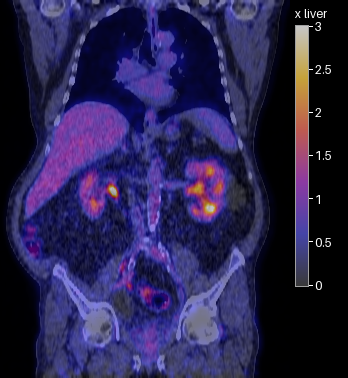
FDG PET/CT, coronal slice; fused image.
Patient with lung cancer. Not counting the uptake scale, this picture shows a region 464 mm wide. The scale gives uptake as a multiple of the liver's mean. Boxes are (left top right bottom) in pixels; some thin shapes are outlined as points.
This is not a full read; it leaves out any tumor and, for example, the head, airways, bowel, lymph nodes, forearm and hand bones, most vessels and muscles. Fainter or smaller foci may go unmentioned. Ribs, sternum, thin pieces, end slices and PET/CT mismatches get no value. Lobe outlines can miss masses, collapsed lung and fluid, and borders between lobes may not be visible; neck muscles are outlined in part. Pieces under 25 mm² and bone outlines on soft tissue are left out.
The plane lies in the middle of the trunk.
The left adrenal gland is at (166 147 173 155). Right adrenal gland at (114 141 126 161). Left kidney (185 162 230 221): mean uptake 1.4 times the liver's. The right kidney is at (79 175 104 218), mean uptake 1.2 times the liver's. Liver, (23 100 129 218) and (133 134 139 149), mean uptake on this slice 1.0 times the whole liver's mean. Left lower lobe, (160 87 229 121), mean uptake 0.3 times the liver's. The right lower lobe is at outline 122,87 142,103 142,130 139,127 135,127 124,111 117,108 112,102 103,102 102,99 80,99 79,102 73,102 69,108 66,108 70,94 112,94 113,91 121,91, mean uptake 0.3 times the liver's. Right middle lobe (72 75 122 93): mean uptake 0.2 times the liver's. The left upper lobe is at (159 9 222 90), mean uptake 0.3 times the liver's. Right upper lobe (76 9 145 80): mean uptake 0.2 times the liver's. Spleen (174 109 236 152): mean uptake 0.6 times the liver's. Stomach (157 125 179 140): mean uptake 0.5 times the liver's. Left atrium, (133 78 168 105), mean uptake 0.8 times the liver's. Aorta, (146 162 160 227) and (157 31 173 46), mean uptake 0.8 times the liver's. Left iliac artery: outline 158,244 162,244 167,250 170,265 175,272 176,280 174,280 172,274 169,274 168,269 166,268 165,259 158,249. The right iliac artery is at (120 259 134 283). Left iliac vein, (145 244 162 261) and (176 287 183 302), mean uptake 0.9 times the liver's. The right common iliac vein is at (130 241 138 258). Right iliac vein: (116 284 122 290). The inferior vena cava is at (127 191 143 230). Portal and splenic vein: (199 141 205 143). The pulmonary artery is at (120 62 145 77) and (159 53 173 68), mean uptake 0.7 times the liver's. The left gluteus medius is at (233 269 246 315), mean uptake 0.4 times the liver's. The left gluteus minimus is at (220 278 235 324), mean uptake 0.4 times the liver's. The right gluteus minimus is at (56 281 70 311). The left iliopsoas is at (173 247 228 296) and (209 347 219 368), mean uptake 0.4 times the liver's. The right iliopsoas is at (70 256 121 302) and (72 337 86 365), mean uptake 0.5 times the liver's. Left ilium and acetabulum, outline 233,250 238,250 241,253 244,265 239,265 238,268 235,268 225,281 214,303 216,306 214,315 193,315 186,322 183,330 180,331 180,336 177,340 176,331 185,303 190,297 205,294 206,291 210,290 210,287 214,287 218,283 220,278 224,277 228,271, mean uptake 0.4 times the liver's. The left inferior pubic (ischiopubic) ramus is at (157 356 164 371). Right ilium and acetabulum outline 55,266 61,266 64,269 66,277 77,287 79,293 89,303 109,303 118,325 118,340 116,340 116,331 109,324 100,324 99,321 87,321 86,318 80,315 78,306 68,293 67,287 64,286 59,277 53,274: mean uptake 0.5 times the liver's. Right inferior pubic (ischiopubic) ramus at (133 356 140 368). Left clavicle: (200 0 208 5). Right clavicle: (93 0 98 2). The left femur is at (183 316 217 343), mean uptake 0.2 times the liver's. The right femur is at (83 316 112 346), mean uptake 0.3 times the liver's. Left humerus (231 0 256 21): mean uptake 0.2 times the liver's. Right humerus, (41 0 64 15), mean uptake 0.3 times the liver's. The left scapula is at (219 0 222 5). The right scapula is at (72 0 75 5). Right ribs: (107 6 118 15) and (90 22 96 27) and (80 34 83 43) and (75 50 79 55) and (72 62 76 71) and (69 78 74 86) and (63 94 68 102) and (54 116 59 124) and (45 144 49 155). The left ribs are at (179 3 189 11) and (202 22 209 30) and (214 37 217 43) and (217 50 222 55) and (220 62 223 71) and (221 78 226 86) and (225 94 229 102) and (231 112 236 124) and (239 137 241 149).
Increased uptake in or close to the left kidney lies at (192 184 201 193), (204 203 215 211) and (208 169 212 174); highest among them: peak above 3 times the liver's mean, the top of the scale.
Further areas of uptake in the abdomen or pelvis: (108 184 116 196); peak above 3 times the liver's mean, the top of the scale.